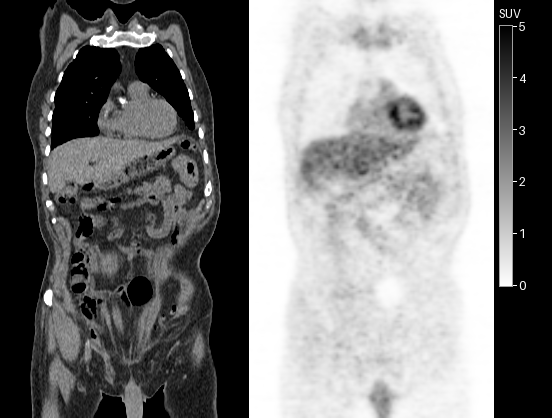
PET/CT with FDG, coronal slice; left: CT; right: PET, darker meaning more uptake.
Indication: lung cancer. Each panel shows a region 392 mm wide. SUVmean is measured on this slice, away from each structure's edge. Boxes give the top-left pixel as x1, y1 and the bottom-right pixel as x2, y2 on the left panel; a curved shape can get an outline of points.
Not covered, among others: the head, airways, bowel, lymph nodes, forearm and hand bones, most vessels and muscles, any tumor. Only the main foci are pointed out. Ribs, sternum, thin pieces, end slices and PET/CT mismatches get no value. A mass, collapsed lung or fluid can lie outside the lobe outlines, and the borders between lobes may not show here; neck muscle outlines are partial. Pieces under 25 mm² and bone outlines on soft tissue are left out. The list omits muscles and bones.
The plane lies in the front part of the trunk.
The liver is at x1=48 y1=137 x2=173 y2=192, SUVmean 2.5. The right middle lobe is at x1=51 y1=101 x2=103 y2=147, SUVmean 0.4, well below the liver. Left upper lobe x1=135 y1=45 x2=193 y2=128: SUVmean 0.3, well below the liver. Right upper lobe x1=54 y1=47 x2=120 y2=106: SUVmean 0.3, well below the liver. The stomach is at outline 165,146 171,146 174,153 154,170 130,177 119,185 109,186 108,188 98,186 100,182 110,178 134,157 143,156, SUVmean 1.5, below the liver. The myocardium is at x1=136 y1=97 x2=177 y2=138, SUVmean 2.7, similar to the liver. Right atrium, x1=97 y1=97 x2=119 y2=132, SUVmean 1.6, below the liver. Left ventricle x1=146 y1=103 x2=171 y2=132: SUVmean 3.1, above the liver. Right ventricle x1=118 y1=90 x2=148 y2=138: SUVmean 1.8, below the liver. Right external iliac or femoral artery: x1=85 y1=341 x2=89 y2=361. The pulmonary artery is at x1=128 y1=81 x2=147 y2=89, SUVmean 1.6, below the liver.